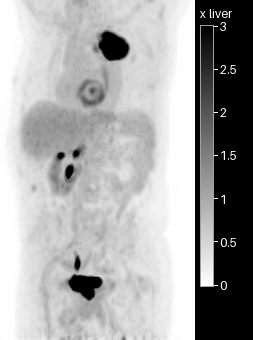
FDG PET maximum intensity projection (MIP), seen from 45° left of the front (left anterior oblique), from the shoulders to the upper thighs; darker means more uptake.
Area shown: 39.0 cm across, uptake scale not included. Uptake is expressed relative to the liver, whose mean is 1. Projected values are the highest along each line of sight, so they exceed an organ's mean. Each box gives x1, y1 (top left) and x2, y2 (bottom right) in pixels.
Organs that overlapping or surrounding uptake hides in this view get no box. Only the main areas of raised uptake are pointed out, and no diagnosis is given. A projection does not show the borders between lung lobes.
Heart, x1=51 y1=67 x2=107 y2=113, peak uptake 2.2 times the liver's mean. Liver, x1=19 y1=103 x2=103 y2=168, projected value about 1.1 x the liver's mean. Spleen x1=111 y1=107 x2=157 y2=158: projected value about 0.8 x the liver's mean. The right kidney is at x1=48 y1=142 x2=91 y2=195, peak above 3 times the liver's mean, the top of the scale. The urinary bladder is at x1=62 y1=274 x2=104 y2=300, peak above 3 times the liver's mean, the top of the scale.
Increased uptake in the left lung field, in or next to the left upper lobe covers x1=97 y1=29 x2=129 y2=62 (peak above 3 times the liver's mean, the top of the scale). Focal uptake in the chest, left of the midline, at x1=92 y1=44 x2=99 y2=53: peak uptake 1.8 times the liver's mean.
Further increased uptake at x1=73 y1=254 x2=81 y2=270 (peak above 3 times the liver's mean, the top of the scale) lies outside the named organs, though on this projection it may overlap them.